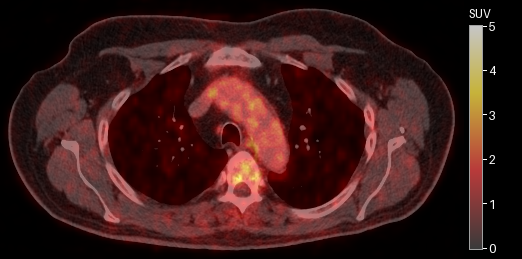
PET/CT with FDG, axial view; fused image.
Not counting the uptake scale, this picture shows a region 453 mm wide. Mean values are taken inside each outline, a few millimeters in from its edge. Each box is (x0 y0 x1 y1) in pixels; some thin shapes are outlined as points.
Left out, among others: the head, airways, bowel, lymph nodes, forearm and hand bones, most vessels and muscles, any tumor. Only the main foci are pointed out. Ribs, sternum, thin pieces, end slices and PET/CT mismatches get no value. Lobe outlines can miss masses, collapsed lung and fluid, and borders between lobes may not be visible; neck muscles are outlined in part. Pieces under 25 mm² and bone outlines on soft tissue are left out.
The slice passes through the chest.
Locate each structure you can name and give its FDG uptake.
Structures:
- Left lower lobe: (268 168 347 207); SUVmean 0.6
- Right lower lobe: outline 212,176 216,176 205,189 181,203 165,203 151,197 152,194 179,190
- Left upper lobe: (282 65 364 178); SUVmean 0.6
- Right upper lobe: (109 67 227 195); SUVmean 0.6
- Aorta: (214 77 287 170); SUVmean 1.8
- Left deep back muscles: (246 204 281 226); SUVmean 1.0
- Right deep back muscles: (197 204 238 226); SUVmean 1.2
- Left scapula: outline 399,136 404,138 404,142 391,152 387,176 366,205 363,217 358,219 363,205 378,187 387,170 388,142
- Right scapula: outline 63,140 77,143 78,162 82,175 97,191 107,208 118,219 117,221 105,218 105,209 101,200 80,176 76,157 62,145
- Sternum: (208 46 259 66)
- Vertebrae (parts of two levels): (232 153 248 160) and (217 156 262 210); SUVmean 2.5
- Right ribs: (160 56 185 73) and (112 90 128 110) and (98 121 107 150) and outline 108,165 121,176 142,204 129,198 115,184 109,173 and (217 173 224 185)
- Left ribs: (285 56 305 69) and (336 79 355 100) and (365 107 373 127) and (366 133 375 161) and outline 349,185 355,186 348,197 330,212 318,217 303,217 295,213 294,210 308,210 327,204